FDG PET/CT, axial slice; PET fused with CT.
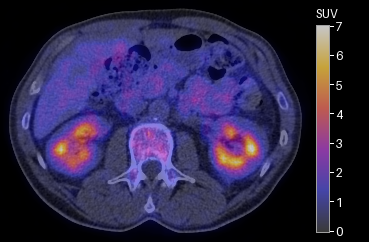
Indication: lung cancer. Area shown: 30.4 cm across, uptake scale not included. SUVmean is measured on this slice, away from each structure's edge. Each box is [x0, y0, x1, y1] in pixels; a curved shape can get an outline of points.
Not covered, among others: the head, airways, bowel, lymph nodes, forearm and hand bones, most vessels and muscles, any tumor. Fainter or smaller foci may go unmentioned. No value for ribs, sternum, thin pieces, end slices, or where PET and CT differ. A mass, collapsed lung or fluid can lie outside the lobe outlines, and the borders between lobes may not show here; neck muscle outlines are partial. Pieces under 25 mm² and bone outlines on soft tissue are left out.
The slice passes through the abdomen.
Outlined structures:
Gallbladder: [89, 60, 104, 80]
Left kidney: [208, 117, 267, 176]; SUVmean 3.4, well above the liver
Right kidney: [46, 115, 107, 173]; SUVmean 3.3, well above the liver
Liver: outline 129,26 140,32 149,29 181,29 185,32 155,48 149,48 140,37 124,51 117,51 102,60 89,60 88,68 96,86 85,105 45,136 37,137 34,117 43,87 72,44 93,33; SUVmean 1.4
Pancreas: [137, 69, 175, 97]; SUVmean 1.8, above the liver
Stomach: [153, 33, 204, 69]; SUVmean 0.9, below the liver
Aorta: [148, 100, 168, 119]; SUVmean 1.0, below the liver
Inferior vena cava: [123, 97, 145, 114]
Left deep back muscles: [159, 181, 222, 220]; SUVmean 0.5
Right deep back muscles: [80, 186, 144, 220]; SUVmean 0.5
Left psoas: [176, 134, 198, 169]; SUVmean 0.5
Right psoas: [105, 130, 125, 171]; SUVmean 0.5
Vertebrae (parts of two levels): [108, 123, 193, 189] and [145, 198, 153, 211]; SUVmean 2.2
Right ribs: [31, 81, 38, 93] and [22, 112, 28, 128] and [37, 154, 44, 166]
Left ribs: [277, 92, 287, 108] and [280, 130, 285, 145] and [260, 161, 269, 176]
On PET there is increased uptake at [217, 136, 257, 167] and [226, 128, 235, 137], in or next to the left kidney (brightest of these: peak above SUV 7, the top of the scale). On PET there is increased uptake at [54, 141, 67, 156], [69, 150, 87, 164] and [74, 124, 93, 143], in or next to the right kidney (brightest of these: peak SUV 6.8 in this picture).